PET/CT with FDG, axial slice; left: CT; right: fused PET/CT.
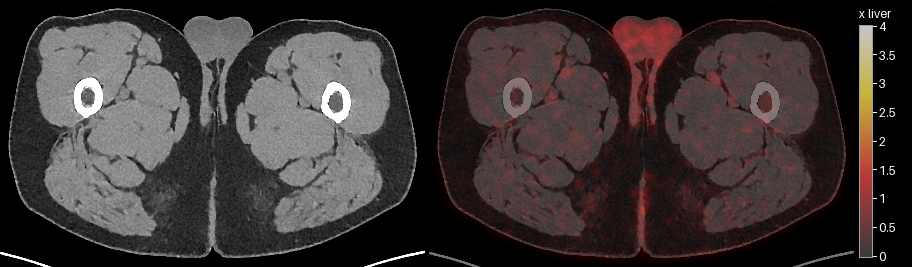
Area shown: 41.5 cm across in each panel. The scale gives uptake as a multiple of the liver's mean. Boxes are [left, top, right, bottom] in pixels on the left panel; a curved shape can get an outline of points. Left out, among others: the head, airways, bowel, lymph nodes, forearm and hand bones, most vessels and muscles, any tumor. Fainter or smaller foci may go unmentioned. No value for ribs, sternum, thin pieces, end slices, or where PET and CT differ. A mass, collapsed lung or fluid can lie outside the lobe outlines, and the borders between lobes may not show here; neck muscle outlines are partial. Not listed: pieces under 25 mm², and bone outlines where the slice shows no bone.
Level of the upper thighs, below the pelvic bones.
Outlined structures:
Left gluteus maximus: [284, 144, 374, 226]
Right gluteus maximus: [52, 144, 143, 229]
Left femur: [320, 80, 352, 123]
Right femur: [73, 75, 103, 117]